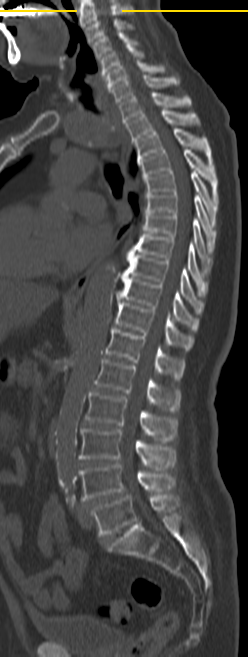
Sagittal CT along the spine; the yellow line, broken over the vertebra, marks the level of the next picture.
Level: C2.
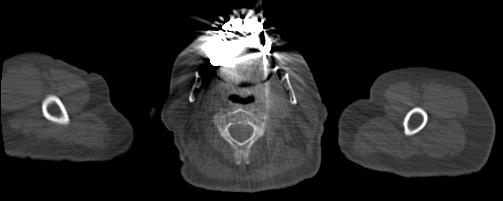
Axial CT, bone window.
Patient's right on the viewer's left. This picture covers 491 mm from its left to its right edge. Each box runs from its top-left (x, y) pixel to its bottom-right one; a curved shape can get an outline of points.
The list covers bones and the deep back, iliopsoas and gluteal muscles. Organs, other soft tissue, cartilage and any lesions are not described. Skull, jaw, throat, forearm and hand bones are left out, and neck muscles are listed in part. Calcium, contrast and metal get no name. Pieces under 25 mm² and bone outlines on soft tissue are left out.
The C2 vertebra is at (214, 107) to (270, 163). Left humerus: (403, 107) to (427, 136). The right humerus is at (42, 94) to (69, 126).